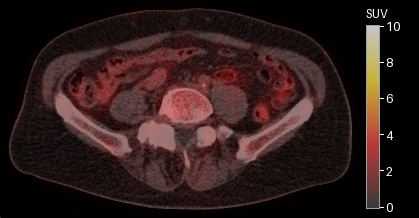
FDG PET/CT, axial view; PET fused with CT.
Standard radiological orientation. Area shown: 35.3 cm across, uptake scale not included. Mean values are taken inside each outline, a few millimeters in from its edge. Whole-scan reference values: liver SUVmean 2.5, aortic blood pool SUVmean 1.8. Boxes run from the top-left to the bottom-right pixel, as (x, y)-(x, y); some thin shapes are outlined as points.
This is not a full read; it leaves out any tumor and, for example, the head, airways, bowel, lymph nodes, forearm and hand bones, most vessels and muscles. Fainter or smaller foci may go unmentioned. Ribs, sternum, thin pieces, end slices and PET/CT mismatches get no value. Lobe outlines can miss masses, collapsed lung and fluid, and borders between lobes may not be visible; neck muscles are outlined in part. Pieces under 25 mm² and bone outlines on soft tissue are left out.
Lower abdomen, at the iliac crests.
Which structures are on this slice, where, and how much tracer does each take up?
Left iliac artery: (198, 74)-(211, 86). Left iliac vein: (186, 82)-(207, 93). The left paraspinal muscles are at (192, 150)-(234, 187), mean SUV 0.9. Right paraspinal muscles (131, 148)-(179, 187): mean SUV 0.7. The left gluteus medius is at (269, 136)-(291, 149). Right gluteus medius at outline (66, 125) (87, 134) (89, 138) (102, 145) (102, 149) (88, 146) (69, 135) (66, 132). Left psoas muscle, (211, 82)-(245, 120), mean SUV 1.0. Right psoas muscle, (111, 88)-(147, 120), mean SUV 0.8. Left iliac bone, outline (306, 96) (313, 107) (307, 120) (266, 144) (253, 160) (243, 163) (237, 158) (240, 139) (276, 124), mean SUV 1.4. Right iliac bone outline (60, 91) (89, 121) (125, 136) (130, 152) (118, 157) (65, 121) (55, 109) (55, 94): mean SUV 1.3. The sacrum is at (140, 122)-(165, 138) and (200, 125)-(219, 138). Vertebra, (154, 88)-(211, 149) and (197, 136)-(210, 146) and (185, 153)-(188, 166), mean SUV 2.3.